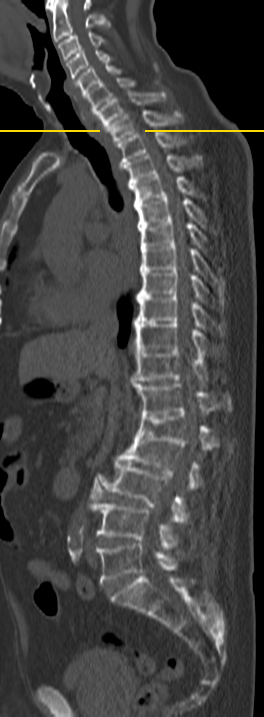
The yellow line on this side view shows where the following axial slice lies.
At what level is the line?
Level: T1.
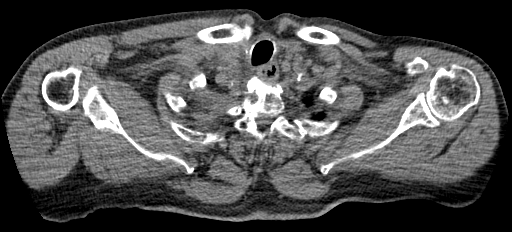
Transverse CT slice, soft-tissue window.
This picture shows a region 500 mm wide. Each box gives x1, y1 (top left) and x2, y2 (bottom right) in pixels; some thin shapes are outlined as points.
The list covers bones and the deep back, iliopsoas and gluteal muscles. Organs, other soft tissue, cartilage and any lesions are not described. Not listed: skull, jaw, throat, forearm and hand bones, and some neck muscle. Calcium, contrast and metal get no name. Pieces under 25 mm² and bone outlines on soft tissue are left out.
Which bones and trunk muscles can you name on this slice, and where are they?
On this slice:
- Part of C7: x1=249 y1=78 x2=260 y2=87
- T1 vertebra: x1=244 y1=83 x2=283 y2=114
- Part of T2: x1=272 y1=117 x2=303 y2=140 and x1=233 y1=111 x2=260 y2=137
- Left 1st rib: x1=320 y1=89 x2=336 y2=103
- Left 2nd rib: x1=294 y1=118 x2=336 y2=135
- Right 1st rib: x1=191 y1=75 x2=205 y2=88
- Right 2nd rib: x1=166 y1=95 x2=185 y2=111 and x1=230 y1=107 x2=240 y2=114
- Right 3rd rib: outline 172,122 192,132 217,135 220,139 203,143 188,140 175,131
- Left clavicle: x1=296 y1=26 x2=337 y2=43
- Right clavicle: x1=198 y1=23 x2=250 y2=43
- Left humerus: x1=426 y1=65 x2=479 y2=120
- Right humerus: x1=42 y1=67 x2=79 y2=110
- Left scapula: outline 421,93 425,94 427,105 438,120 436,125 415,125 373,152 336,163 327,173 321,171 321,165 386,139 and x1=409 y1=58 x2=426 y2=72
- Right scapula: outline 92,87 139,147 152,154 176,156 192,170 188,172 171,159 148,157 122,135 97,128 82,102 86,91
- Left deep back muscles: x1=266 y1=136 x2=296 y2=168
- Right deep back muscles: x1=223 y1=132 x2=254 y2=171